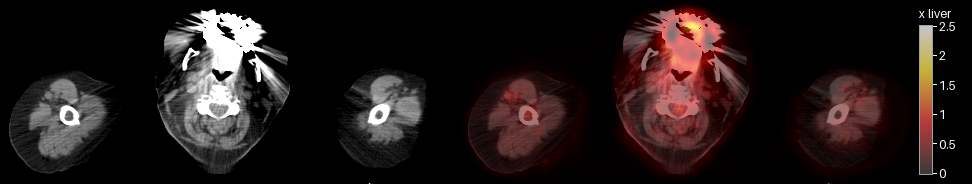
PET/CT with FDG, axial view; CT on the left, PET fused with CT on the right.
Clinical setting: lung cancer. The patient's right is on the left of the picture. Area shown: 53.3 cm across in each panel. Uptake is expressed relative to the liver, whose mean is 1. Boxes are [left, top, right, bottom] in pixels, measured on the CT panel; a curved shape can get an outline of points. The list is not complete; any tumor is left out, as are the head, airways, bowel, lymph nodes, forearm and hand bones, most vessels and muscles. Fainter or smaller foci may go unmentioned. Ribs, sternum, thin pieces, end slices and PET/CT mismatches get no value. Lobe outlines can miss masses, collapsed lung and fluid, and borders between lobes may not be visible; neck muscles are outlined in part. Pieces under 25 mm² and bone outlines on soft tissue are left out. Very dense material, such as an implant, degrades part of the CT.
Level of the middle cervical spine.
Left humerus, [369, 104, 389, 124], mean uptake 0.3 times the liver's. The right humerus is at [60, 106, 78, 125], mean uptake 0.6 times the liver's. Cervical vertebrae (parts of two levels) at [213, 86, 225, 91] and [198, 91, 239, 117].
A focus of increased uptake lies at the level of the middle of the neck, over 4 cm in front of the spine, at [226, 22, 241, 37]; peak uptake 1.9 times the liver's mean.